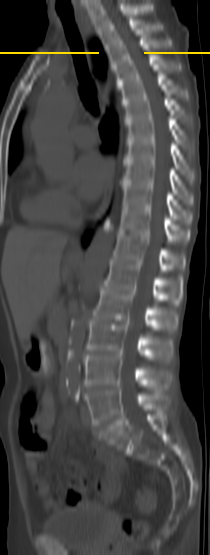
The yellow line on this side view shows where the following axial slice lies.
The line runs through the body of T3.
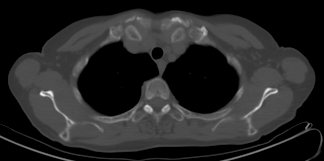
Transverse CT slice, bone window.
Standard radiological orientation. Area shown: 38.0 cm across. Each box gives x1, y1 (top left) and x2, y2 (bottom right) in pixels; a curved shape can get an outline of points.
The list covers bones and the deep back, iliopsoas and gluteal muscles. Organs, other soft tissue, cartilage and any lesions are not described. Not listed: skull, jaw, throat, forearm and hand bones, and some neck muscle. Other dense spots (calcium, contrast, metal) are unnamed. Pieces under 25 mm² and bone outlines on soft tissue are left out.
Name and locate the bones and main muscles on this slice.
[{"structure": "T3 vertebra", "location": "x1=145 y1=78 x2=168 y2=99 and x1=154 y1=110 x2=168 y2=123 and x1=144 y1=109 x2=152 y2=113"}, {"structure": "part of T4", "location": "x1=171 y1=111 x2=182 y2=120 and x1=132 y1=112 x2=143 y2=121 and x1=162 y1=105 x2=169 y2=110 and x1=144 y1=105 x2=151 y2=108"}, {"structure": "sternum", "location": "x1=162 y1=18 x2=182 y2=30 and x1=133 y1=16 x2=148 y2=29"}, {"structure": "left clavicle", "location": "x1=170 y1=27 x2=186 y2=41"}, {"structure": "right clavicle", "location": "x1=124 y1=24 x2=141 y2=40"}, {"structure": "left scapula", "location": "outline 267,87 276,88 277,91 269,95 253,114 251,121 256,131 249,134 247,122 239,117 259,102 and x1=214 y1=115 x2=234 y2=128"}, {"structure": "right scapula", "location": "outline 47,90 53,92 59,109 72,120 92,121 101,130 91,123 77,123 69,129 68,139 61,137 65,119 55,109 52,101 40,94 41,91"}, {"structure": "left deep back muscles", "location": "x1=161 y1=117 x2=184 y2=133"}, {"structure": "right deep back muscles", "location": "x1=129 y1=117 x2=153 y2=134"}, {"structure": "right ribs", "location": "x1=101 y1=30 x2=115 y2=45 and x1=73 y1=58 x2=87 y2=76 and x1=74 y1=88 x2=81 y2=102 and outline 139,104 141,104 128,119 106,122 97,118 129,113"}, {"structure": "left ribs", "location": "x1=196 y1=27 x2=211 y2=44 and x1=228 y1=56 x2=240 y2=73 and x1=236 y1=87 x2=242 y2=100 and outline 173,103 197,115 229,110 214,119 202,119 185,115"}]